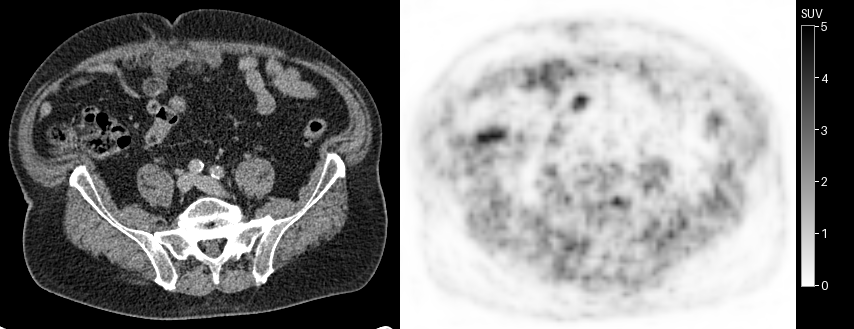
[18F]FDG PET/CT, axial slice; CT on the left, PET in inverted gray scale on the right.
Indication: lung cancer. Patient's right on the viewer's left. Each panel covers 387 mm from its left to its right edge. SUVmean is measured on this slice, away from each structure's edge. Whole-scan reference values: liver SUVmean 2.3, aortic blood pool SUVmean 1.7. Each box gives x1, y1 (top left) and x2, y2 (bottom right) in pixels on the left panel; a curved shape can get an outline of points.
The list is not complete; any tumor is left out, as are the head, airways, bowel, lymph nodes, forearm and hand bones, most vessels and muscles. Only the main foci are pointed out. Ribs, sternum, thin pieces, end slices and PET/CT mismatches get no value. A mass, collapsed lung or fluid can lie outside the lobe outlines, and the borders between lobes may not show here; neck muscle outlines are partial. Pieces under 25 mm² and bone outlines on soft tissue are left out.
Pelvis.
| Structure | Location | Uptake |
|---|---|---|
| left common iliac artery | x1=210 y1=165 x2=224 y2=178 | - |
| right common iliac artery | x1=188 y1=159 x2=203 y2=173 | - |
| left iliac vein | x1=194 y1=176 x2=230 y2=198 | SUVmean 1.5, below the liver |
| right common iliac vein | x1=176 y1=174 x2=193 y2=192 | SUVmean 1.7, below the liver |
| left deep back muscles | x1=222 y1=262 x2=249 y2=290 | SUVmean 1.4 |
| right deep back muscles | x1=180 y1=264 x2=210 y2=293 | SUVmean 1.5 |
| right gluteus maximus | x1=119 y1=276 x2=141 y2=284 | - |
| left gluteus medius | x1=279 y1=180 x2=346 y2=261 | SUVmean 1.3 |
| right gluteus medius | x1=63 y1=191 x2=150 y2=272 | SUVmean 1.4 |
| left psoas | x1=234 y1=159 x2=273 y2=195 | SUVmean 1.8 |
| left iliacus | outline 319,156 323,156 323,169 312,195 298,209 281,215 267,212 267,203 296,195 | SUVmean 1.2 |
| right psoas | x1=139 y1=165 x2=172 y2=204 | SUVmean 1.6 |
| right iliacus | outline 94,177 101,180 116,207 147,211 155,219 153,226 144,229 122,221 100,195 | SUVmean 1.7 |
| left ilium | outline 328,153 340,157 344,175 339,176 300,218 283,231 273,250 272,272 264,283 256,284 254,257 270,224 270,217 284,219 304,207 321,178 | SUVmean 1.8 |
| right ilium | outline 79,165 86,167 102,204 120,223 152,234 163,248 175,270 175,289 165,289 156,283 156,270 144,248 103,218 71,184 71,174 | SUVmean 1.8 |
| sacrum | outline 262,217 269,217 266,230 255,237 247,252 231,255 219,267 216,279 209,264 193,255 176,258 170,248 157,242 154,236 157,231 175,230 182,225 209,230 236,220 247,223 | SUVmean 1.7 |
| vertebra | x1=179 y1=197 x2=239 y2=226 | SUVmean 1.9 |
Further areas of uptake in the abdomen or pelvis: x1=79 y1=134 x2=100 y2=140; peak SUV 4.6 in this picture.